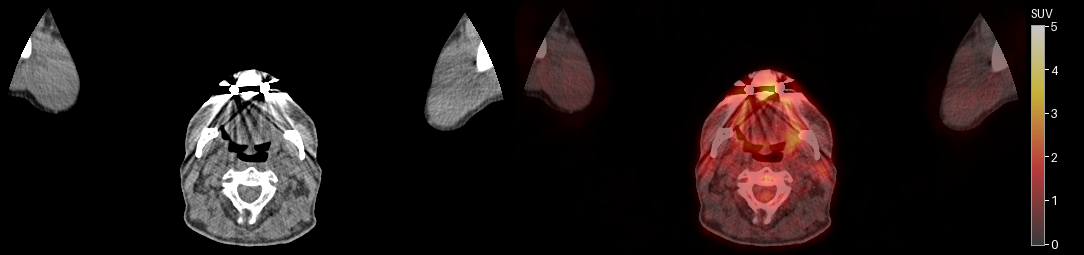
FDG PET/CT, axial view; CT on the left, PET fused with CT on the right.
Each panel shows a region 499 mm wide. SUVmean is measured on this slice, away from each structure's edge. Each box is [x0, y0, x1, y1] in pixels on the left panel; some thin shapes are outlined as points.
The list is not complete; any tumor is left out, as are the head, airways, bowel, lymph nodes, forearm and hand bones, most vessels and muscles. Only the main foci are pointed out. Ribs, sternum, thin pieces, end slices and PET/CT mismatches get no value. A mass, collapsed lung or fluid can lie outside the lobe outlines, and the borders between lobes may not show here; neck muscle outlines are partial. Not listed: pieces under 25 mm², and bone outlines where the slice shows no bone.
Level of the upper cervical spine.
Left humerus at [477, 46, 491, 71]. Right humerus at [24, 49, 29, 57]. Cervical vertebra, [223, 168, 276, 222], SUVmean 1.8.
There is a focus of increased uptake at the level of the upper neck, over 4 cm in front of the spine, near the midline (peak SUV 4.2 in this picture), at [245, 82, 261, 101]. A focus of increased uptake lies at the level of the upper neck, left of the midline, in front of the spine, at [274, 134, 284, 144]; peak SUV 2.8 in this picture.